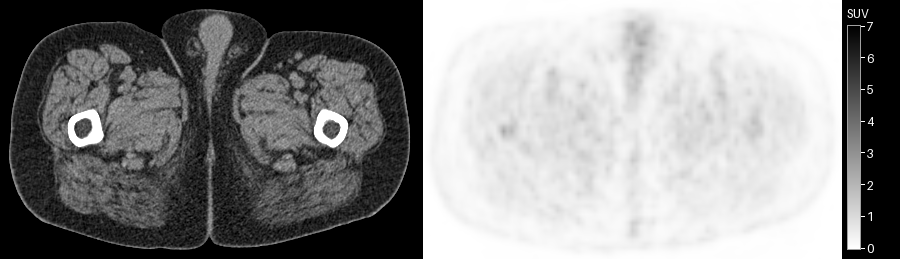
18F-FDG PET/CT, transverse slice; CT on the left, PET in inverted gray scale on the right.
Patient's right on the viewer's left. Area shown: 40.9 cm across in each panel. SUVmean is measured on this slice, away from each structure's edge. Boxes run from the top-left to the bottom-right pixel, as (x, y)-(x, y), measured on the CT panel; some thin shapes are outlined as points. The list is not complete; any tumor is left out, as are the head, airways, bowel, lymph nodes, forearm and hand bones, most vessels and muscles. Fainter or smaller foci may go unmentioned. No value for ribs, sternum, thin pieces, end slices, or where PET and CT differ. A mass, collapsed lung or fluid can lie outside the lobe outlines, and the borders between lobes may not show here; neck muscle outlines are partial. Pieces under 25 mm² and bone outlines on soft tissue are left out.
Level of the upper thighs, below the pelvic bones.
| Structure | Location | Uptake |
|---|---|---|
| left gluteus maximus | (259, 160)-(354, 217) | SUVmean 0.6 |
| right gluteus maximus | (59, 158)-(161, 225) | SUVmean 0.6 |
| left femur | (314, 109)-(347, 147) | SUVmean 1.1 |
| right femur | (68, 109)-(103, 146) | SUVmean 1.1 |